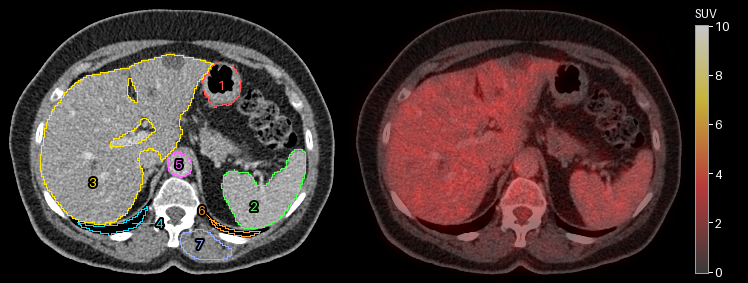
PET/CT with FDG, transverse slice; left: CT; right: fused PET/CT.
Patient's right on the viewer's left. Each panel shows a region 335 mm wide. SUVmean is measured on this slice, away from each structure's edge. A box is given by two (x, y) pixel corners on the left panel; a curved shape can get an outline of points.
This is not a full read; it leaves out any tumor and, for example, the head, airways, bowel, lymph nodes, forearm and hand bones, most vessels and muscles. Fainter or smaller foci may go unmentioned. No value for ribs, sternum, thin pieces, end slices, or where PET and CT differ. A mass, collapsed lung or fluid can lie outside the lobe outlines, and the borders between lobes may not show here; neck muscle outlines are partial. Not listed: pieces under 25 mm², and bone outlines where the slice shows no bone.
Lower chest and upper abdomen.
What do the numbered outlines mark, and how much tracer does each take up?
1: stomach, SUVmean 0.5, well below the liver
2: spleen, SUVmean 2.3, similar to the liver
3: liver, SUVmean 2.6
4: right lower lobe
5: aorta, SUVmean 2.3, similar to the liver
6: left lower lobe
7: left deep back muscles, SUVmean 1.0
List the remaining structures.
Right adrenal gland: (141, 168)-(153, 188)
Pancreas: (200, 128)-(234, 161); SUVmean 1.6, below the liver
Inferior vena cava: (138, 149)-(160, 167); SUVmean 2.3, similar to the liver
Portal and splenic vein: (111, 131)-(148, 145) and (254, 169)-(262, 181) and (246, 163)-(256, 167)
Right deep back muscles: (115, 228)-(167, 258); SUVmean 1.0
Vertebrae (parts of two levels): (153, 177)-(198, 230) and (159, 222)-(191, 246); SUVmean 2.7
Right ribs: (51, 88)-(62, 99) and (35, 125)-(42, 142) and (44, 192)-(65, 218) and (112, 232)-(131, 239)
Left ribs: (292, 102)-(300, 107) and (306, 131)-(311, 148) and (286, 194)-(304, 216) and (220, 234)-(245, 242)